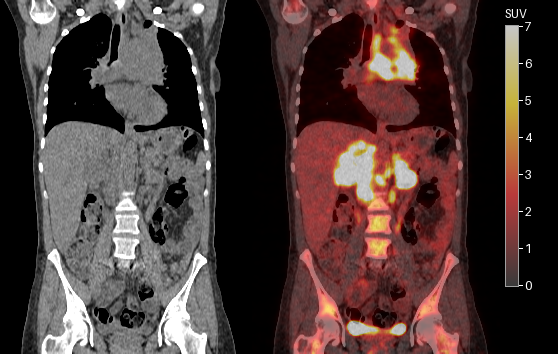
FDG PET/CT, coronal reformat; left: CT; right: fused PET/CT.
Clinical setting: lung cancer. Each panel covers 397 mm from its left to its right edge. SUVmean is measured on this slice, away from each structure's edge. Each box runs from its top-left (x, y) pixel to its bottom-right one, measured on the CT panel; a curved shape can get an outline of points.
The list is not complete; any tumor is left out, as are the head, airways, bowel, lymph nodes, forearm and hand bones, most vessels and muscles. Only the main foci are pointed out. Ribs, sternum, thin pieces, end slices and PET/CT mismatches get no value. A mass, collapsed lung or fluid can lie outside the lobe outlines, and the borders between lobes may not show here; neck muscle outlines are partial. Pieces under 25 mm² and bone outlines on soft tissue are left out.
The plane lies in the middle of the trunk.
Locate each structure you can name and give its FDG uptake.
Liver at (43, 122) to (108, 250) and (113, 131) to (123, 143) and (104, 152) to (107, 154). The lower lobe of the left lung is at outline (186, 88) (196, 90) (203, 136) (188, 124) (166, 124) (157, 128) (136, 130) (135, 125) (153, 125) (160, 122) (168, 113) (167, 99), mean SUV 0.4. Lower lobe of the right lung (44, 81) to (123, 134): mean SUV 0.4. The middle lobe of the right lung is at (64, 79) to (98, 91). Upper lobe of the left lung, (153, 28) to (195, 100) and (144, 21) to (150, 27), mean SUV 0.6. The upper lobe of the right lung is at (49, 15) to (111, 83), mean SUV 0.4. Pancreas (144, 146) to (162, 166): mean SUV 2.2. The spleen is at (196, 152) to (204, 173). Stomach with its contents (138, 127) to (180, 153): mean SUV 1.3. Heart muscle (136, 94) to (166, 123): mean SUV 0.9. Left atrium (107, 82) to (145, 113): mean SUV 1.3. Left ventricle at (139, 99) to (157, 115). Aorta (122, 37) to (160, 65) and (121, 142) to (136, 184): mean SUV 1.9. Left iliac or femoral vein: (132, 262) to (139, 271) and (154, 292) to (157, 301). Right iliac or femoral vein: (106, 260) to (112, 274) and (92, 288) to (99, 299). The IVC is at (105, 159) to (117, 201) and (107, 129) to (115, 149). Pulmonary artery, (95, 67) to (120, 81), mean SUV 1.5. Left gluteus medius, (196, 266) to (214, 327), mean SUV 0.7. Right gluteus medius, (37, 262) to (56, 338), mean SUV 0.7. Left gluteus minimus (187, 285) to (202, 329): mean SUV 0.8. Right gluteus minimus (48, 283) to (66, 334): mean SUV 0.7. Left iliopsoas muscle outline (141, 221) (143, 221) (148, 237) (157, 251) (165, 287) (179, 279) (190, 266) (190, 274) (185, 284) (168, 302) (161, 302) (158, 299) (144, 272) (140, 244) (142, 237): mean SUV 0.9. Right iliopsoas muscle outline (107, 215) (112, 223) (110, 230) (111, 244) (105, 264) (103, 282) (91, 292) (87, 301) (82, 301) (69, 284) (62, 266) (63, 264) (76, 279) (83, 283) (88, 282) (90, 264) (97, 238): mean SUV 0.8. The left pelvic bone is at outline (196, 253) (199, 253) (206, 261) (198, 268) (187, 292) (184, 308) (189, 317) (186, 321) (183, 319) (171, 321) (162, 332) (162, 338) (164, 339) (165, 337) (168, 344) (163, 340) (162, 344) (158, 346) (158, 326) (161, 323) (163, 313) (168, 303) (186, 284) (193, 269) (193, 258), mean SUV 2.6. The right pelvic bone is at outline (53, 249) (56, 249) (61, 269) (68, 284) (84, 305) (91, 328) (92, 346) (89, 342) (83, 344) (85, 330) (80, 323) (72, 319) (64, 321) (68, 308) (67, 298) (57, 268) (48, 257), mean SUV 2.8. The left clavicle is at (154, 7) to (160, 14). Right clavicle: (77, 9) to (82, 14). The left femur is at (164, 317) to (206, 353), mean SUV 1.8. Right femur, (41, 318) to (87, 353), mean SUV 1.8. The left humerus is at (193, 4) to (203, 14). Right humerus (30, 0) to (54, 23): mean SUV 1.2. Vertebrae (parts of four levels), (115, 0) to (124, 8) and (116, 193) to (135, 209) and (113, 215) to (138, 233) and (113, 238) to (138, 257), mean SUV 4.2. Right ribs at (80, 17) to (89, 21) and (61, 30) to (68, 35) and (51, 47) to (54, 51) and (47, 66) to (50, 74) and (44, 84) to (47, 91) and (43, 97) to (47, 104) and (43, 112) to (45, 123) and (41, 139) to (43, 147) and (38, 163) to (42, 169) and (43, 191) to (46, 198). The left ribs are at (154, 21) to (164, 27) and (174, 34) to (181, 38) and (188, 49) to (190, 53) and (191, 66) to (195, 72) and (197, 84) to (200, 93) and (199, 101) to (202, 110) and (202, 118) to (206, 128) and (204, 140) to (207, 149) and (207, 161) to (209, 168) and (204, 189) to (207, 194).
Increased uptake in the chest, left of the midline, next to the aorta and the upper lobe of the left lung covers (115, 24) to (166, 81) (peak above the display maximum of SUV 7).
There is also increased uptake at (82, 140) to (164, 205), (94, 320) to (126, 334), (136, 324) to (153, 334) and (137, 191) to (142, 201) (brightest of these: peak above the display maximum of SUV 7).